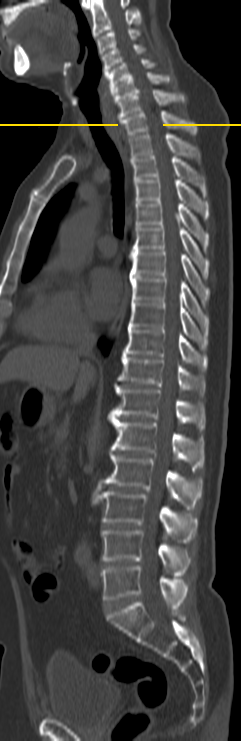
The yellow line on this side view shows where the following axial slice lies.
The line runs through the body of T1.
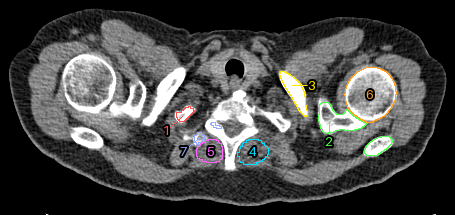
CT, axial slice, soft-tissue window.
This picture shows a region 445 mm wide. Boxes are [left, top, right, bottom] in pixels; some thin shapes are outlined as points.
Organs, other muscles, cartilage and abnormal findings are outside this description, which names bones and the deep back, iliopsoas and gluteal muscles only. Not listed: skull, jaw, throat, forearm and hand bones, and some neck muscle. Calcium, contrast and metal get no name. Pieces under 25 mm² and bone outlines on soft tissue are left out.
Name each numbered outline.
1: right 1st rib
2: left scapula
3: left clavicle
4: left deep back muscles
5: right deep back muscles
6: left humerus
7: T2 vertebra
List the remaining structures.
T1 vertebra: [213, 97, 252, 125] and outline 206,123 222,129 229,139 253,126 258,129 236,146 233,155 235,167 226,168 225,146 216,134 206,128
Left 1st rib: [265, 113, 288, 131]
Right clavicle: outline 180,67 185,70 184,76 166,105 151,123 141,124 140,120 153,107 161,82
Right humerus: [63, 54, 115, 115]
Right scapula: [99, 85, 145, 121] and [71, 127, 102, 148]